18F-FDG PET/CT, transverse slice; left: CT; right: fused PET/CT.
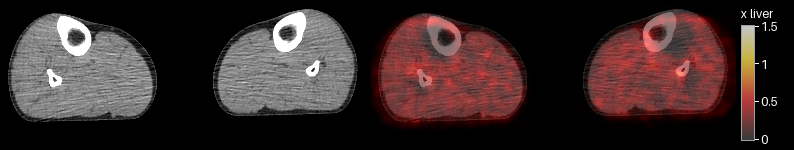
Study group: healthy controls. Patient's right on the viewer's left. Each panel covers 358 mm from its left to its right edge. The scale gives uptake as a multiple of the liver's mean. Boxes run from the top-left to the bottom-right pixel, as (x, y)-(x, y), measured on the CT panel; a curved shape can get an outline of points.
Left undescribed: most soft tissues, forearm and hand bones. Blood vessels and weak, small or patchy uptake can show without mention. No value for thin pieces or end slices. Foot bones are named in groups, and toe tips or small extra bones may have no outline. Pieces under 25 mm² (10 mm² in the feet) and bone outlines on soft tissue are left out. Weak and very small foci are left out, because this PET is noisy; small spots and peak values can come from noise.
Lower legs.
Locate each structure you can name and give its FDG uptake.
Structures:
- Left fibula: (306, 61)-(318, 76)
- Right fibula: (47, 69)-(61, 86)
- Left tibia: (273, 12)-(306, 52); mean uptake 0.2 times the liver's
- Right tibia: (57, 16)-(90, 56); mean uptake 0.2 times the liver's